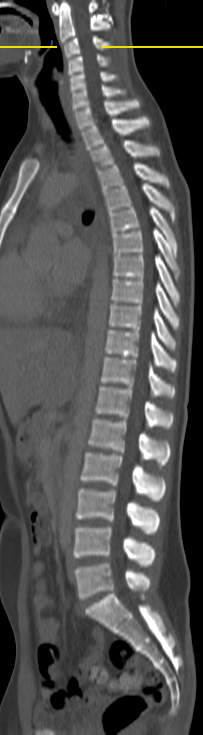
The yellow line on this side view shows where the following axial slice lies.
Level: C3.
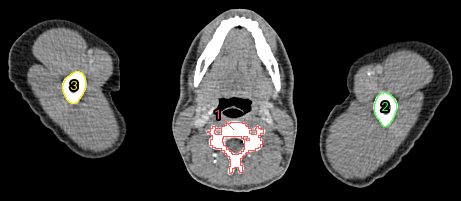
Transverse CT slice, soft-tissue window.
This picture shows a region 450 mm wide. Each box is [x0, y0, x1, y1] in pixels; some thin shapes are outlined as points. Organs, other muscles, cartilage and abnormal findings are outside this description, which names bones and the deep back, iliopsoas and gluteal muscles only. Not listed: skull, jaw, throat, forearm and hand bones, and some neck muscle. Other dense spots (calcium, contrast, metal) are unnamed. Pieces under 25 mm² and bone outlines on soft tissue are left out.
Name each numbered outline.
1: C3 vertebra
2: left humerus
3: right humerus